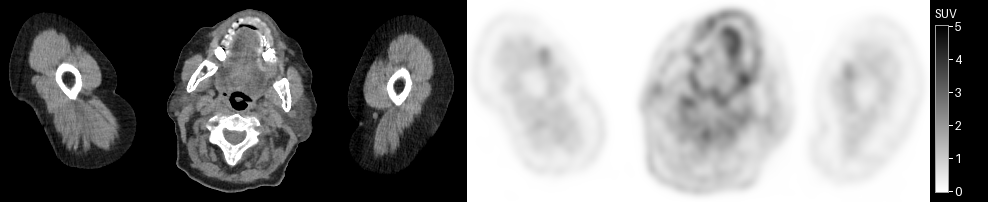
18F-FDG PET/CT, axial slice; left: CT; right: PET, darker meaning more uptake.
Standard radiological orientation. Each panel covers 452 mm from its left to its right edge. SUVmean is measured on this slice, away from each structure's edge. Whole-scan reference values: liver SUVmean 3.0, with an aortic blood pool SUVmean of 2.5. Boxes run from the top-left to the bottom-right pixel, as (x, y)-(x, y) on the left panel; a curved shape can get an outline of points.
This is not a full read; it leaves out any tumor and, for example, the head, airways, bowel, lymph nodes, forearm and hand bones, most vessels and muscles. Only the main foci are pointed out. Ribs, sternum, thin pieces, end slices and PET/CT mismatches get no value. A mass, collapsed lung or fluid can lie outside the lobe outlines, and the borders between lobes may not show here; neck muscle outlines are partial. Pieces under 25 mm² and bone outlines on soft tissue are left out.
Level of the upper cervical spine.
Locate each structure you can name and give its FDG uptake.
| Structure | Location | Uptake |
|---|---|---|
| left humerus | (388, 67)-(410, 104) | SUVmean 0.6 |
| right humerus | (56, 63)-(81, 98) | SUVmean 0.5 |
| cervical vertebra | (207, 114)-(258, 164) | SUVmean 1.8 |